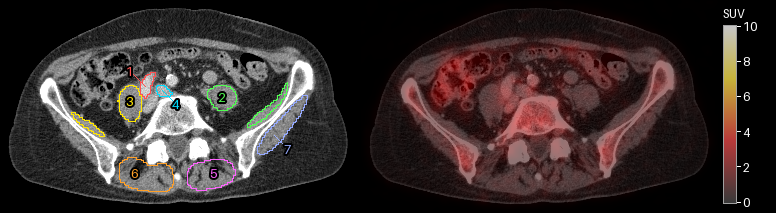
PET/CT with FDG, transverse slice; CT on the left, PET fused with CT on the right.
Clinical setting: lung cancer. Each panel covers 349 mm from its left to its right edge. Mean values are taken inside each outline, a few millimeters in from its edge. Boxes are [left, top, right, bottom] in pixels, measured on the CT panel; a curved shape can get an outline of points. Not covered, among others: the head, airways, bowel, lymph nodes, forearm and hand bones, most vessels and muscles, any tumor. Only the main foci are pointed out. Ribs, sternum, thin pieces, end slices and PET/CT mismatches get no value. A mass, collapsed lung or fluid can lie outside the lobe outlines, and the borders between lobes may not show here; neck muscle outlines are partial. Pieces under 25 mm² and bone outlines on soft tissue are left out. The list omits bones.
Pelvic level.
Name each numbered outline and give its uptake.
1: right iliac artery
2: left psoas and iliacus, SUVmean about 0.8
3: right psoas and iliacus, SUVmean about 1.0
4: left common iliac vein
5: left deep back muscles, SUVmean about 0.7
6: right deep back muscles, SUVmean about 0.7
7: left gluteus medius, SUVmean about 0.7
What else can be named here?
Left common iliac artery: [167, 74, 178, 85]
Right common iliac vein: [144, 92, 156, 111]
Right gluteus medius: outline 51,111 89,143 95,155 93,161 85,158 60,131 53,121; SUVmean about 0.9